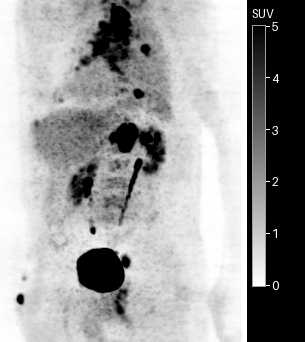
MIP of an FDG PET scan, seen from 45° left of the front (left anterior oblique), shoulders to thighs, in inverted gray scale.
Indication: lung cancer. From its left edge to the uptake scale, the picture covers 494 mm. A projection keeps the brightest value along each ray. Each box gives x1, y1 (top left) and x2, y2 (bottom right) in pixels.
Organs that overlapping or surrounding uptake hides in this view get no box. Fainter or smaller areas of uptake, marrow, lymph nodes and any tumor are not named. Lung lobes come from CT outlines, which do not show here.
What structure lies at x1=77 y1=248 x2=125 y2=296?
Urinary bladder, peak over SUV 5, where the scale ends.
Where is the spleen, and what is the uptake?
At x1=130 y1=86 x2=174 y2=125; projected value about SUV 2.1.
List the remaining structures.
Right kidney: x1=60 y1=155 x2=105 y2=210; peak over SUV 5, where the scale ends
Liver: x1=33 y1=103 x2=119 y2=174; projected value about SUV 2.5
Left kidney: x1=127 y1=124 x2=169 y2=180; peak over SUV 5, where the scale ends
Increased uptake at the levels from the lower neck down to the chest covers x1=78 y1=0 x2=146 y2=76 (peak over SUV 5, where the scale ends). A focus of increased uptake lies in or next to an elbow, forearm or hand, at x1=15 y1=293 x2=24 y2=305; peak over SUV 5, where the scale ends. There is a focus of increased uptake over the sacrum (peak over SUV 5, where the scale ends), at x1=121 y1=256 x2=131 y2=269. There is a focus of increased uptake in the chest, left of the midline (peak over SUV 5, where the scale ends), at x1=132 y1=88 x2=152 y2=99. Focal uptake in the chest, left of the midline, at x1=139 y1=43 x2=156 y2=59: peak over SUV 5, where the scale ends. There is a focus of increased uptake in the chest, right of the midline (peak SUV 4.0 in this picture), at x1=73 y1=65 x2=81 y2=71.
Further increased uptake at x1=113 y1=299 x2=124 y2=315 and x1=115 y1=289 x2=127 y2=300 (highest among them: peak over SUV 5, where the scale ends) lies outside the named organs, though on this projection it may overlap them. There is also increased uptake at x1=107 y1=122 x2=136 y2=153, x1=75 y1=253 x2=86 y2=278, x1=123 y1=173 x2=136 y2=207 and x1=89 y1=226 x2=96 y2=234 on this projection (highest among them: peak over SUV 5, where the scale ends).